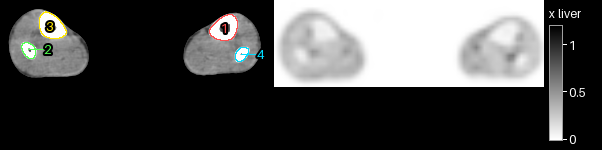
18F-FDG PET/CT, axial slice; left: CT; right: PET, darker meaning more uptake.
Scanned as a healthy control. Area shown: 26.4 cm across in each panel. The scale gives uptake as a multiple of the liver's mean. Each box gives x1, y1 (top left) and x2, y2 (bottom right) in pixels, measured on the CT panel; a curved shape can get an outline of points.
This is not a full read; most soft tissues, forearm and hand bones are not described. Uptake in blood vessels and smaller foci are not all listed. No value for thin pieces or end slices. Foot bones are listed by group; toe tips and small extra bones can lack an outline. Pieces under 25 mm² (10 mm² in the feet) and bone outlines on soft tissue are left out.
Lower legs.
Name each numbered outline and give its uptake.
1: left tibia, mean uptake 0.2 times the liver's
2: right fibula
3: right tibia, mean uptake 0.1 times the liver's
4: left fibula